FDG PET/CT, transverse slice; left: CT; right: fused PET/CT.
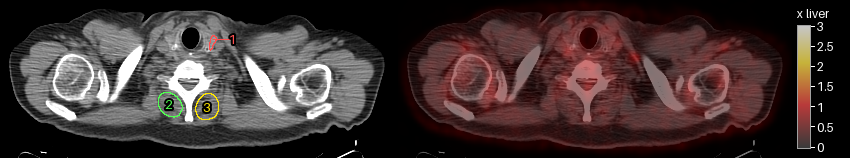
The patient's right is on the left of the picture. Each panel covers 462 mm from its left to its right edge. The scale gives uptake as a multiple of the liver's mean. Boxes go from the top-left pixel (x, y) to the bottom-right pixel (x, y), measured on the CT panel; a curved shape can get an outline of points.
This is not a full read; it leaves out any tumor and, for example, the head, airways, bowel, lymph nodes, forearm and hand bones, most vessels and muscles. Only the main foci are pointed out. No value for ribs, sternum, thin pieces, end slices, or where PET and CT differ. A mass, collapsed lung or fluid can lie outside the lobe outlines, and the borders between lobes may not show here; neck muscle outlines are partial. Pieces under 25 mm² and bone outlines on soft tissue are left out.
The slice passes through the lower neck.
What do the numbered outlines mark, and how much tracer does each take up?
1: left lobe of the thyroid
2: right paraspinal muscles (part), about 0.4 x liver
3: left paraspinal muscles (part), about 0.4 x liver
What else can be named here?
Right lobe of the thyroid: (166, 35) to (172, 48)
Left clavicle: outline (248, 61) (266, 76) (281, 98) (291, 104) (289, 107) (278, 110) (264, 100) (248, 68); about 0.2 x liver
Right clavicle: outline (137, 48) (140, 49) (138, 60) (124, 85) (113, 100) (106, 102) (117, 87) (122, 65)
Left humerus: (290, 64) to (330, 106); about 0.3 x liver
Right humerus: (53, 54) to (93, 100); about 0.4 x liver
Left scapula: (307, 102) to (330, 118) and (276, 77) to (284, 95)
Right scapula: (95, 72) to (110, 102) and (47, 101) to (74, 119)
Cervical vertebrae (parts of two levels): (179, 61) to (200, 68) and outline (179, 67) (188, 71) (201, 67) (205, 77) (216, 76) (207, 89) (201, 90) (193, 98) (192, 120) (185, 119) (187, 109) (183, 98) (157, 77) (172, 77)